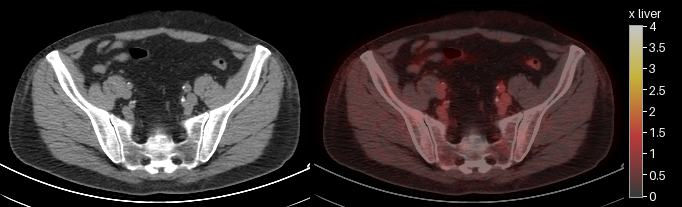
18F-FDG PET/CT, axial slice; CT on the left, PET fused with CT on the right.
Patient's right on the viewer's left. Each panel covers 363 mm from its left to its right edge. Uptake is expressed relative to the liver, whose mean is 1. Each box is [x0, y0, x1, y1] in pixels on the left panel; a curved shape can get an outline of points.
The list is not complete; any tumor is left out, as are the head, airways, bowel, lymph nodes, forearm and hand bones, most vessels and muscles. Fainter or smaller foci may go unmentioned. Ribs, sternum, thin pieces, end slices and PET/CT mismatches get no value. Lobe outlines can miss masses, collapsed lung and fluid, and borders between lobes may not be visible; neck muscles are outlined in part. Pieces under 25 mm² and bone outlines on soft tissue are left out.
Pelvis.
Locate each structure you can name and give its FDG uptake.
Structures:
Left iliac artery: [182, 84, 190, 91]
Right iliac artery: [126, 83, 131, 89]
Left iliac vein: [186, 94, 196, 107]
Right iliac vein: [123, 90, 130, 98]
Left deep back muscles: [175, 170, 187, 177]
Right deep back muscles: [133, 170, 151, 177]
Left gluteus maximus: outline 262,131 268,132 268,139 254,157 215,174 201,175 205,168 231,148; mean uptake 0.3 times the liver's
Right gluteus maximus: outline 44,131 54,133 111,163 126,178 109,176 60,158 44,142 41,136; mean uptake 0.3 times the liver's
Left gluteus medius: outline 272,67 276,67 281,75 280,92 273,114 245,135 230,143 224,143 223,136 227,128 262,92; mean uptake 0.3 times the liver's
Right gluteus medius: [33, 75, 95, 143]; mean uptake 0.4 times the liver's
Left gluteus minimus: outline 263,71 265,77 259,92 244,107 235,111 237,106 255,88
Right gluteus minimus: outline 46,66 50,68 57,82 84,117 57,97 45,77
Left iliopsoas: [193, 56, 252, 108]; mean uptake 0.3 times the liver's
Right iliopsoas: [69, 66, 126, 109]; mean uptake 0.3 times the liver's
Left ilium: outline 258,46 267,49 269,54 261,65 257,82 252,91 229,113 214,151 207,160 202,161 200,151 207,122 206,115 229,103 239,93 249,76; mean uptake 0.4 times the liver's
Right ilium: outline 53,51 57,52 79,94 110,116 109,122 119,147 115,161 103,150 89,116 61,86 46,58; mean uptake 0.5 times the liver's
Sacrum: [111, 114, 206, 173]; mean uptake 0.4 times the liver's